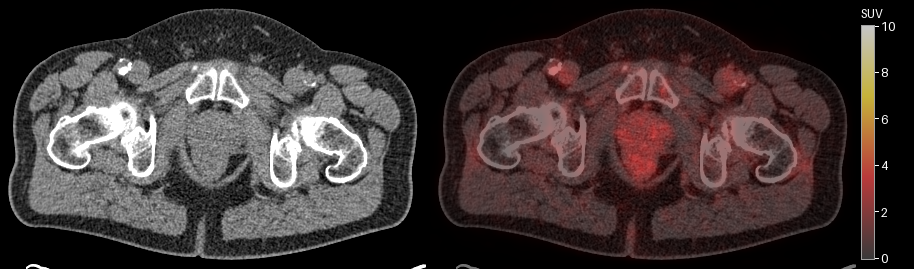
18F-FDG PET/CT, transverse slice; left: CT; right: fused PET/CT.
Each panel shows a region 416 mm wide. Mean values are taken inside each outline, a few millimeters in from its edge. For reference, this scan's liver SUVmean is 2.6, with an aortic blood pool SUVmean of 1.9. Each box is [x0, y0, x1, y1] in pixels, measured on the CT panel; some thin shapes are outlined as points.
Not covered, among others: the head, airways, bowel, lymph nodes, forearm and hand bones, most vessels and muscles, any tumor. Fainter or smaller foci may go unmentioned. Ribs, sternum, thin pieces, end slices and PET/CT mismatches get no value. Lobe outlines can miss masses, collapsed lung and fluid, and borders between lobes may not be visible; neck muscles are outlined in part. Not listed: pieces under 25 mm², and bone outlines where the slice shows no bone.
Pelvic level.
| Structure | Location | Uptake |
|---|---|---|
| left femoral artery | [305, 75, 315, 86] | - |
| right femoral artery | [119, 67, 127, 74] | - |
| left femoral vein | [285, 70, 303, 89] | SUVmean 1.7, below the liver |
| right femoral vein | [130, 62, 146, 78] | - |
| left gluteus maximus | [225, 176, 380, 238] | SUVmean 0.7 |
| right gluteus maximus | [36, 169, 183, 232] | SUVmean 0.7 |
| left iliopsoas | [316, 85, 344, 115] | SUVmean 0.8 |
| right iliopsoas | [87, 72, 116, 98] | SUVmean 0.9 |
| left ischium | [270, 133, 301, 188] | SUVmean 1.0 |
| left pubic bone | [217, 67, 249, 108] | SUVmean 1.5 |
| right ischium | [122, 116, 155, 177] | SUVmean 1.0 |
| right pubic bone | [185, 69, 216, 103] | SUVmean 1.4 |
| left femur | [289, 115, 366, 182] | SUVmean 0.6 |
| right femur | [47, 100, 137, 168] | SUVmean 0.6 |